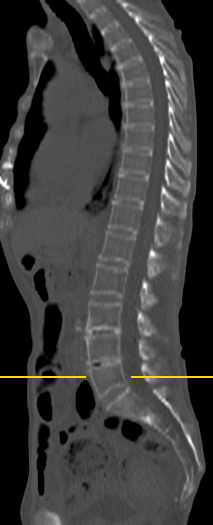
The yellow line on this side view shows where the following axial slice lies.
Level: L5.
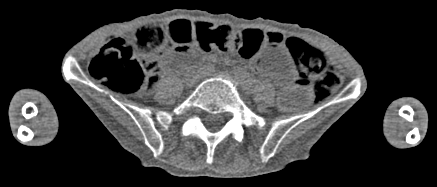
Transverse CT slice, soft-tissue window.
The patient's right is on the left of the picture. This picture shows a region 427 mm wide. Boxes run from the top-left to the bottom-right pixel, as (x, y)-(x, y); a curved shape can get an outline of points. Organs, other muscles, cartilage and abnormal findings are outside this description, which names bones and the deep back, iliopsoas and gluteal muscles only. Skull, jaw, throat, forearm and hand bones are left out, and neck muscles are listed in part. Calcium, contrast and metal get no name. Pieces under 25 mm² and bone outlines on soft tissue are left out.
The L5 vertebra is at outline (209, 79) (231, 83) (243, 104) (262, 119) (256, 124) (237, 122) (240, 139) (231, 132) (227, 133) (212, 150) (211, 162) (207, 161) (207, 143) (199, 136) (186, 135) (187, 130) (197, 119) (209, 133) (219, 133) (235, 116) (232, 111) (212, 113) (192, 104) (182, 113) (175, 112) (175, 108). Left ilium at outline (357, 77) (360, 92) (356, 98) (343, 99) (298, 122) (282, 137) (274, 153) (263, 161) (260, 150) (273, 123) (316, 110) (334, 99). Right ilium: outline (67, 56) (74, 57) (86, 78) (95, 85) (121, 102) (149, 111) (152, 125) (162, 139) (159, 155) (153, 155) (130, 114) (106, 93) (64, 76) (63, 65). Sacrum at (157, 111)-(171, 129). The left deep back muscles are at (218, 143)-(259, 173). Right deep back muscles: (166, 133)-(203, 169). The left gluteus medius is at outline (340, 103) (340, 112) (288, 146) (281, 147) (284, 137) (301, 123). Right gluteus medius: outline (92, 93) (100, 94) (122, 110) (137, 126) (140, 138) (133, 136) (119, 119) (96, 101). Left psoas at (250, 80)-(274, 107). Left iliacus at (283, 111)-(294, 116). Right psoas: (152, 71)-(183, 101). The right iliacus is at (115, 94)-(129, 101).